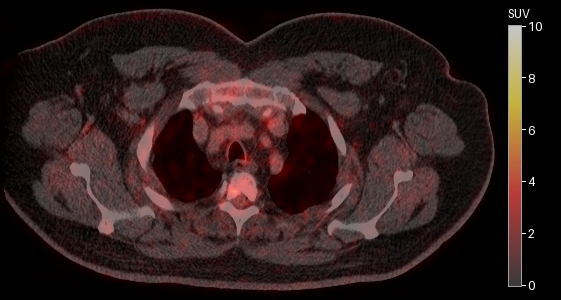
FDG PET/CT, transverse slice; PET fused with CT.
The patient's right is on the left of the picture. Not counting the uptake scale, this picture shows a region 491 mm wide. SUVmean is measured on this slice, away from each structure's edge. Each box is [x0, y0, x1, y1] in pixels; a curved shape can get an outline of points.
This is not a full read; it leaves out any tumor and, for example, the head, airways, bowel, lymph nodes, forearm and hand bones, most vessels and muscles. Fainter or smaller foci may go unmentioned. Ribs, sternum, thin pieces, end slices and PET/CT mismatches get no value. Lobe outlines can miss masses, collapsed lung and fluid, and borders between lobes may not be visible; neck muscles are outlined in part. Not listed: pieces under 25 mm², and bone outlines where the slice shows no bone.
The slice passes through the thoracic inlet.
The left upper lobe is at [269, 114, 336, 213], SUVmean about 0.7. The right upper lobe is at [154, 111, 220, 201], SUVmean about 0.7. Left deep back muscles [244, 215, 277, 244]: SUVmean about 0.9. Right deep back muscles, [195, 212, 234, 241], SUVmean about 0.9. The left clavicle is at [263, 109, 271, 115]. Right clavicle at [213, 105, 222, 112]. The left scapula is at outline 397,170 408,170 412,174 397,185 395,197 376,222 375,236 368,238 361,231 348,227 330,228 335,219 349,224 376,215 392,196 393,176, SUVmean about 0.9. Right scapula outline 75,162 88,165 91,190 106,207 118,213 147,207 153,213 141,217 126,215 113,222 111,231 101,231 98,227 101,213 88,193 87,183 71,171: SUVmean about 0.9. The sternum is at [211, 79, 273, 107]. The vertebra is at [228, 172, 256, 201] and outline 226,202 238,211 251,206 257,211 243,220 238,231 234,217 218,205, SUVmean about 2.7. The right ribs are at [178, 85, 199, 110] and [138, 129, 151, 168] and [218, 182, 225, 194] and [146, 188, 173, 208]. The left ribs are at [281, 89, 305, 114] and [329, 117, 345, 154] and [326, 185, 350, 211].